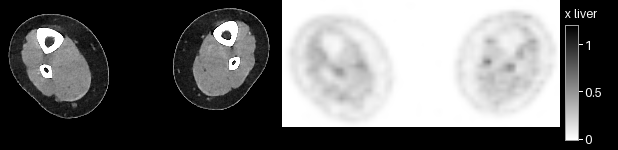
18F-FDG PET/CT, transverse slice; left: CT; right: PET, darker meaning more uptake.
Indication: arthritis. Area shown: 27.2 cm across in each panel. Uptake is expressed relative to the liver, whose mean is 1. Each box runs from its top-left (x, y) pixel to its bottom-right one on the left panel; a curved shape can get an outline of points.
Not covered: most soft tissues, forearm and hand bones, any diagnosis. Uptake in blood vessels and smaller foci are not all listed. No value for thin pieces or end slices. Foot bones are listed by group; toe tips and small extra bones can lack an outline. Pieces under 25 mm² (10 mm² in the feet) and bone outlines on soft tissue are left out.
The slice passes through the lower legs.
[{"structure": "left fibula", "location": "(230, 56) to (239, 69)"}, {"structure": "right fibula", "location": "(39, 64) to (52, 78)"}, {"structure": "left tibia", "location": "(214, 19) to (238, 46)", "uptake": "mean uptake 0.1 times the liver's"}, {"structure": "right tibia", "location": "(36, 27) to (63, 53)", "uptake": "mean uptake 0.1 times the liver's"}]